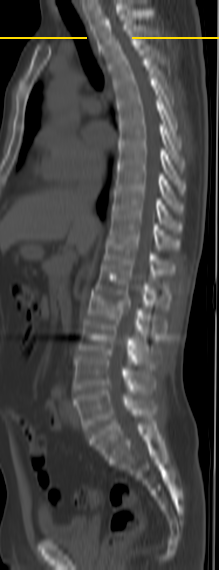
The yellow line on this side view shows where the following axial slice lies.
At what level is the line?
The line crosses the T2 vertebral body.
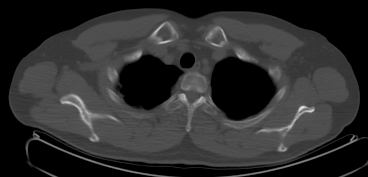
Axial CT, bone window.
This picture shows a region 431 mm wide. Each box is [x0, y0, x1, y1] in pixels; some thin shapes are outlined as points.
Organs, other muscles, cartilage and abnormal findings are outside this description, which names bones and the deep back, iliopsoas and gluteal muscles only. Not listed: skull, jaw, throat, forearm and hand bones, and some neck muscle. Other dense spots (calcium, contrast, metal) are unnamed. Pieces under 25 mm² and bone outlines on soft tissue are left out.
[{"structure": "T2 vertebra", "location": "[181, 73, 206, 91] and [185, 103, 198, 131]"}, {"structure": "part of T3", "location": "[166, 94, 187, 112] and [195, 97, 215, 115]"}, {"structure": "left 1st rib", "location": "[236, 49, 255, 62]"}, {"structure": "left 2nd rib", "location": "[269, 68, 280, 79]"}, {"structure": "left 3rd rib", "location": "[276, 87, 284, 99] and [206, 93, 212, 104]"}, {"structure": "left 4th rib", "location": "outline 268,110 270,110 269,112 260,120 248,126 238,128 224,123 226,121 240,122 252,119"}, {"structure": "right 1st rib", "location": "[125, 51, 140, 61]"}, {"structure": "right 2nd rib", "location": "[108, 68, 117, 82]"}, {"structure": "right 3rd rib", "location": "[165, 93, 177, 106] and [108, 89, 118, 102]"}, {"structure": "left clavicle", "location": "[206, 27, 229, 47]"}, {"structure": "right clavicle", "location": "[148, 22, 176, 43]"}, {"structure": "left scapula", "location": "outline 301,105 314,109 312,112 303,113 296,120 284,138 286,149 279,150 281,142 279,134 275,131 260,131 287,124"}, {"structure": "right scapula", "location": "outline 70,92 80,96 90,109 116,119 97,118 92,121 97,140 90,139 90,131 80,119 77,109 60,102 60,98"}, {"structure": "left deep back muscles", "location": "[193, 111, 216, 135]"}, {"structure": "right deep back muscles", "location": "[160, 109, 185, 132]"}]